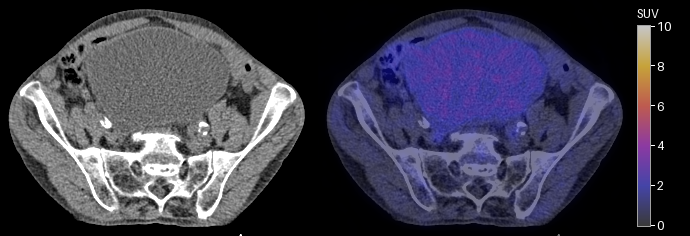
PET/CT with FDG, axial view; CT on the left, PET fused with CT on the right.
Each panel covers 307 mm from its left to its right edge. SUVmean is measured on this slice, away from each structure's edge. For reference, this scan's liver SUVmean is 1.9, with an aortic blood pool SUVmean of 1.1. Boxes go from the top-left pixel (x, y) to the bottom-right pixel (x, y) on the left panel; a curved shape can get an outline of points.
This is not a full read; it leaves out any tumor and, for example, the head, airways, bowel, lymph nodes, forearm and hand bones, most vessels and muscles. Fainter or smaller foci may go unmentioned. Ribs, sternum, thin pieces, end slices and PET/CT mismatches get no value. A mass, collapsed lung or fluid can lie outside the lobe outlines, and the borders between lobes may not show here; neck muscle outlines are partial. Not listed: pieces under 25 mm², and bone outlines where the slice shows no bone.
Pelvis.
Anatomy and uptake:
- Left iliac artery: (198, 123) to (209, 134)
- Right iliac artery: (99, 117) to (111, 126)
- Left iliac vein: (189, 135) to (211, 149); SUVmean about 1.0, below the liver
- Right iliac vein: (102, 129) to (111, 136)
- Left deep back muscles: (167, 201) to (189, 217); SUVmean about 0.4
- Right deep back muscles: (124, 200) to (154, 219); SUVmean about 0.6
- Left gluteus maximus: (218, 180) to (255, 217); SUVmean about 0.9
- Right gluteus maximus: outline (52, 174) (86, 194) (103, 214) (93, 217) (79, 211) (53, 182); SUVmean about 0.7
- Left gluteus medius: outline (290, 117) (297, 124) (291, 139) (260, 171) (237, 185) (227, 186) (239, 164); SUVmean about 0.7
- Right gluteus medius: outline (18, 123) (71, 161) (83, 175) (84, 186) (73, 185) (56, 176) (30, 153) (16, 136); SUVmean about 0.7
- Right gluteus minimus: outline (25, 103) (31, 104) (41, 125) (57, 143) (50, 142) (33, 131) (25, 114); SUVmean about 0.6
- Left iliopsoas: (209, 90) to (269, 148); SUVmean about 0.8
- Right iliopsoas: (50, 94) to (100, 145); SUVmean about 0.8
- Left ilium: outline (276, 83) (291, 87) (294, 100) (281, 110) (268, 133) (235, 164) (224, 181) (220, 199) (212, 213) (199, 217) (196, 201) (198, 192) (212, 179) (213, 152) (238, 152) (244, 148) (264, 116); SUVmean about 0.8
- Right ilium: outline (30, 81) (40, 83) (61, 128) (78, 149) (97, 147) (101, 150) (104, 179) (117, 201) (117, 208) (107, 210) (95, 199) (75, 158) (45, 128) (35, 103) (21, 94) (22, 87); SUVmean about 0.9
- Sacrum: (102, 132) to (211, 211); SUVmean about 0.8